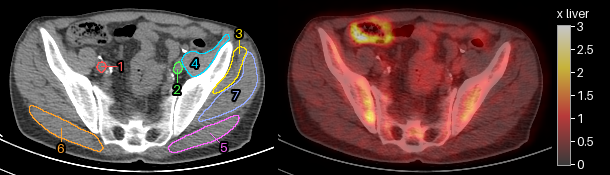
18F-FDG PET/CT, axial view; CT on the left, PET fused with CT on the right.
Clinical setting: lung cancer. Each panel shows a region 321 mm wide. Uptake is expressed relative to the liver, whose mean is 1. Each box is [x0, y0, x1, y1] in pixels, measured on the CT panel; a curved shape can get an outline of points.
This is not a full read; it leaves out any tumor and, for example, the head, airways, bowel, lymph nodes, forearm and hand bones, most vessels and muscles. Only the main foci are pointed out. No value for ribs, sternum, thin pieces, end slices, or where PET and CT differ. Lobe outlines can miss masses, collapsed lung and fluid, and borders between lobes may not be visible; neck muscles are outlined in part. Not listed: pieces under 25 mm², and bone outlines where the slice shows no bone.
The slice passes through the pelvis.
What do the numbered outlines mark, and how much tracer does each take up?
1: right iliac vein
2: left iliac vein
3: left gluteus minimus, about 0.5 x liver
4: left iliopsoas muscle, about 0.5 x liver
5: left gluteus maximus, about 0.4 x liver
6: right gluteus maximus, about 0.5 x liver
7: left gluteus medius, about 0.4 x liver
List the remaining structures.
Left iliac artery: [182, 45, 187, 51]
Right iliac artery: [97, 56, 101, 61]
Right gluteus medius: outline 25,42 29,45 34,69 50,88 74,108 73,116 37,104 21,90 16,63 19,47; about 0.5 x liver
Right gluteus minimus: outline 34,34 39,38 45,61 61,83 63,91 50,84 36,67 31,47; about 0.5 x liver
Right iliopsoas muscle: [55, 35, 95, 74]; about 0.5 x liver
Left iliac bone: outline 228,42 232,48 225,73 185,128 174,133 174,110 179,91 188,80 204,73; about 1.1 x liver
Right iliac bone: outline 40,28 51,37 66,65 86,78 92,87 91,92 98,112 94,130 84,123 63,83 51,69; about 1.1 x liver
Sacrum: outline 94,87 108,97 107,112 110,117 121,124 127,124 135,118 141,121 144,127 149,127 144,138 151,143 161,134 154,125 164,116 163,105 176,90 172,133 169,138 162,145 152,145 141,151 128,151 114,142 105,143 99,131 98,102; about 0.9 x liver
There is increased uptake outside the named organs at [74, 26, 98, 41] and [108, 35, 113, 40] (highest among them: peak above the display maximum of 3 x liver).